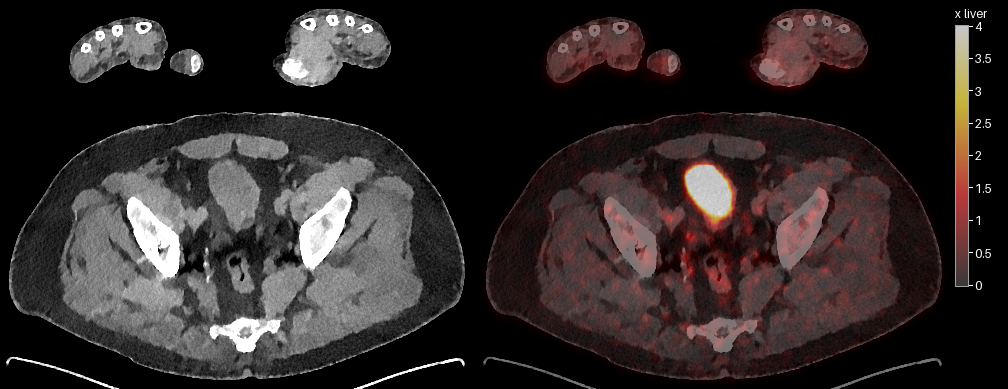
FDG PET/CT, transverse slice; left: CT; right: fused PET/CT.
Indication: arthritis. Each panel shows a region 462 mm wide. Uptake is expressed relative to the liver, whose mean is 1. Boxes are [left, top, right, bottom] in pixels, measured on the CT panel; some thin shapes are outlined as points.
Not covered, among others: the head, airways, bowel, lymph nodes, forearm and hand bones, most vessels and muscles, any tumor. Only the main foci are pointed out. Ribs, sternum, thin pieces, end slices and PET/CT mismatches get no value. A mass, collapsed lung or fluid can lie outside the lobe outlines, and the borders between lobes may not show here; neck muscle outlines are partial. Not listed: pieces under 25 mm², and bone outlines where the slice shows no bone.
Pelvic level.
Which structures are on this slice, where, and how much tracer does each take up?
Bladder [210, 161, 259, 217]: peak above the display maximum of 4 x liver. The left external iliac artery is at [282, 188, 291, 197]. The right external iliac artery is at [195, 201, 205, 214]. Left external iliac vein: [275, 195, 288, 214]. Right external iliac vein: [187, 210, 206, 227]. Left gluteus maximus outline 406,270 411,271 417,284 414,298 406,306 304,351 290,352 282,347 282,330 301,313 319,305 348,304 388,284: about 0.2 x liver. The right gluteus maximus is at outline 67,276 98,288 125,307 171,315 197,325 209,339 211,355 208,358 190,357 88,317 65,295, about 0.2 x liver. Left gluteus medius, [319, 195, 406, 297], about 0.3 x liver. The right gluteus medius is at [70, 216, 161, 303], about 0.3 x liver. Left gluteus minimus outline 361,191 369,191 374,196 371,217 345,254 335,258 336,247 355,214: about 0.3 x liver. The right gluteus minimus is at outline 105,205 111,205 117,211 127,235 151,265 149,272 136,266 108,235 101,215, about 0.2 x liver. Left iliopsoas muscle, [290, 162, 355, 217], about 0.2 x liver. The right iliopsoas muscle is at [118, 175, 183, 227], about 0.2 x liver. The left iliac bone is at [299, 187, 351, 267], about 0.5 x liver. Right pelvic bone, [127, 198, 178, 277], about 0.4 x liver. Sacrum [210, 318, 280, 352]: about 0.3 x liver.